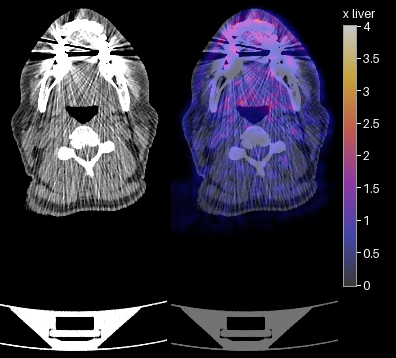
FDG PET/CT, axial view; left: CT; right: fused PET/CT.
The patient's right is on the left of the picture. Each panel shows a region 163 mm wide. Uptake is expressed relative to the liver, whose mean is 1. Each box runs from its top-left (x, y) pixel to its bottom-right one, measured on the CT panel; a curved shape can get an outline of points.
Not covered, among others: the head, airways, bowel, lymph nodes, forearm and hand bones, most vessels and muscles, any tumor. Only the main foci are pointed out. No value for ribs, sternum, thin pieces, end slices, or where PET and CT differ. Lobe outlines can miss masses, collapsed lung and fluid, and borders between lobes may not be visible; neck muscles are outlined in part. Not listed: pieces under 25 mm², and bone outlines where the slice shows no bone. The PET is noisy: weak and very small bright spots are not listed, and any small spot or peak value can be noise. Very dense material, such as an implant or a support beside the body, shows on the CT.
Level of the middle cervical spine.
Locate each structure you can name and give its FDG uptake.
[{"structure": "cervical vertebrae (parts of two levels)", "location": "(70, 125) to (93, 141) and (91, 136) to (98, 144) and outline (107, 141) (112, 142) (113, 149) (99, 154) (92, 167) (92, 175) (87, 173) (85, 167) (73, 156) (59, 158) (60, 148) (66, 147) (83, 161) (89, 162) (99, 152) (99, 145) and (73, 141) to (81, 147)"}]
An area of increased uptake lies at the level of the middle of the neck, over 4 cm in front of the spine, covering (46, 12) to (107, 45); up to 2.2 x liver. A focus of increased uptake lies at the level of the middle of the neck, right of the midline, in front of the spine, at (65, 92) to (83, 105); up to 2.0 x liver.